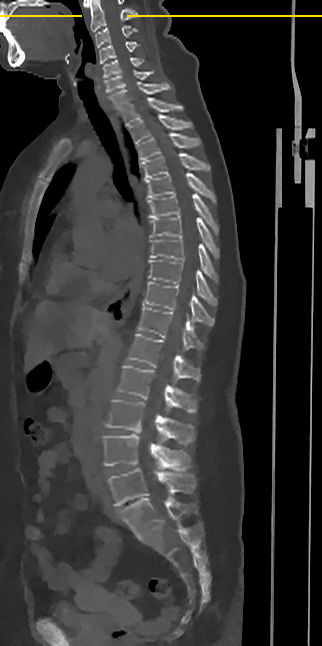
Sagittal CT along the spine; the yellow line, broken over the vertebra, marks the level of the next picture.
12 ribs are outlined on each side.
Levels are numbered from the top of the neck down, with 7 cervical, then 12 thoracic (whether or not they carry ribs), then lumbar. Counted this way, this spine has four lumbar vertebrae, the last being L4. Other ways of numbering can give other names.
Level: C2.
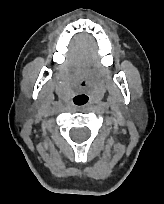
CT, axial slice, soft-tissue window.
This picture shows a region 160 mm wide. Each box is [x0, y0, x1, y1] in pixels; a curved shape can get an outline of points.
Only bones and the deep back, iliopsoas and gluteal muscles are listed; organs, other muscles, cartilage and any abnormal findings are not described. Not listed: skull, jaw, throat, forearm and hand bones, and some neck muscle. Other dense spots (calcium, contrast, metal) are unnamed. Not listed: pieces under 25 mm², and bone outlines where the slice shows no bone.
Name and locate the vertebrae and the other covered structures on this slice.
[{"structure": "C2", "location": "[57, 113, 102, 162]"}]